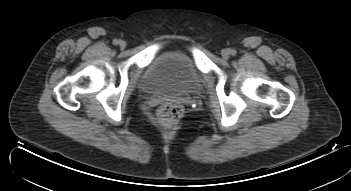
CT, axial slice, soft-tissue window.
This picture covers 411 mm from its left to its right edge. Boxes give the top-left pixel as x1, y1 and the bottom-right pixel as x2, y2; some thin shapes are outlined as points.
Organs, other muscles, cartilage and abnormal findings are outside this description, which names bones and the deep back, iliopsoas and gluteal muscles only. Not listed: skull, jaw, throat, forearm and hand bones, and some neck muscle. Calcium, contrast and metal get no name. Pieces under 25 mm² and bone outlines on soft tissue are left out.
The slice passes through the pelvis.
Structures:
Left acetabulum, superior pubic ramus and ischium: outline 195,50 203,53 222,72 225,94 233,93 245,104 236,121 228,126 221,122 222,111 216,90 218,75 212,70 204,72 199,69
Right acetabulum, superior pubic ramus and ischium: outline 153,45 157,49 146,65 140,67 133,64 128,68 127,82 119,107 120,119 115,120 107,114 97,95 120,84 121,63
Left femur: x1=241 y1=75 x2=294 y2=117
Right femur: x1=54 y1=61 x2=113 y2=109
Left gluteus maximus: x1=189 y1=109 x2=305 y2=162
Right gluteus maximus: outline 46,102 82,120 139,141 148,149 147,159 137,161 120,156 61,132 44,116 42,108
Left iliopsoas muscle: x1=238 y1=53 x2=266 y2=75
Right iliopsoas muscle: x1=84 y1=42 x2=111 y2=57